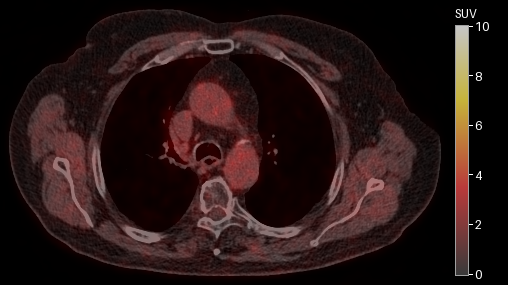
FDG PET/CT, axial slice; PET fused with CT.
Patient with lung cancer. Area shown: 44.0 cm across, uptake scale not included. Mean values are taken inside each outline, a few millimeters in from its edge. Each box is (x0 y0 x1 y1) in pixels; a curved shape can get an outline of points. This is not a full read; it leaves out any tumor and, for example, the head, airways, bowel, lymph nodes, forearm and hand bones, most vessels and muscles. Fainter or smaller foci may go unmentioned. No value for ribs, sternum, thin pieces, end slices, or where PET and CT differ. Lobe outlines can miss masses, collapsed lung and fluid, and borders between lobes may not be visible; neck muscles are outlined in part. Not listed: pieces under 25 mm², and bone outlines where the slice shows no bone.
Chest.
[{"structure": "lower lobe of the left lung", "location": "(246 184 316 226)", "uptake": "mean SUV 0.4"}, {"structure": "lower lobe of the right lung", "location": "(120 170 197 230)", "uptake": "mean SUV 0.4"}, {"structure": "upper lobe of the left lung", "location": "(232 55 334 199)", "uptake": "mean SUV 0.4"}, {"structure": "upper lobe of the right lung", "location": "(101 58 207 206)", "uptake": "mean SUV 0.4"}, {"structure": "aorta", "location": "(189 83 233 126) and (224 146 259 188)", "uptake": "mean SUV 2.0"}, {"structure": "left paraspinal muscles", "location": "(223 227 259 251)", "uptake": "mean SUV 0.7"}, {"structure": "right paraspinal muscles", "location": "(177 231 211 253)", "uptake": "mean SUV 0.8"}, {"structure": "left scapula", "location": "outline 371,178 381,180 383,187 369,192 352,216 331,226 319,238 317,244 311,244 329,225 346,217 355,209"}, {"structure": "right scapula", "location": "outline 57,157 68,161 76,200 88,215 91,224 87,222 74,202 67,178 54,168 53,163", "uptake": "mean SUV 0.9"}, {"structure": "sternum", "location": "(202 39 234 53)"}, {"structure": "vertebrae (parts of two levels)", "location": "(197 177 250 236) and (214 249 219 254)", "uptake": "mean SUV 0.8"}, {"structure": "right ribs", "location": "(141 61 153 71) and (94 147 105 197) and (124 226 163 242)"}, {"structure": "left ribs", "location": "outline 284,57 287,57 288,60 304,70 320,90 331,111 326,108 314,87 302,74 287,63 281,62 and (328 163 342 205) and outline 237,206 264,226 299,227 299,230 291,236 261,233 237,213"}]